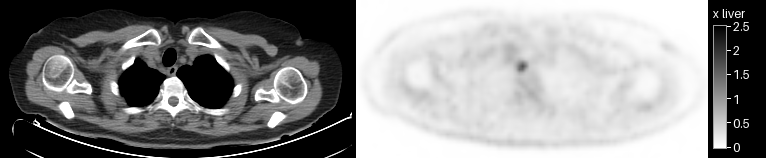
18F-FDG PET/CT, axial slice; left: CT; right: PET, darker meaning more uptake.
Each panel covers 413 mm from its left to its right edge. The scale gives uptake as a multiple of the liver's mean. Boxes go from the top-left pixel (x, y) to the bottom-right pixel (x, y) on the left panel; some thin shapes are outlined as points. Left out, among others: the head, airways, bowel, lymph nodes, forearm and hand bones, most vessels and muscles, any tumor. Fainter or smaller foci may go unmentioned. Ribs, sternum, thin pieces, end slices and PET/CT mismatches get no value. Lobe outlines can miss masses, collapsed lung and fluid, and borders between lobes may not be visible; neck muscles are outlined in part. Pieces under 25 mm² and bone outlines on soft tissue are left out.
Lower neck and top of the chest.
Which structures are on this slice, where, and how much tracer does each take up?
Outlined structures:
- Left upper lobe: (176, 56) to (233, 107); mean uptake 0.2 times the liver's
- Right upper lobe: (119, 59) to (164, 106); mean uptake 0.3 times the liver's
- Left deep back muscles: (177, 110) to (198, 125); mean uptake 0.3 times the liver's
- Right deep back muscles: (147, 109) to (169, 125); mean uptake 0.3 times the liver's
- Left clavicle: (189, 29) to (219, 48); mean uptake 0.3 times the liver's
- Right clavicle: (124, 30) to (160, 48)
- Left humerus: (274, 67) to (306, 103); mean uptake 0.1 times the liver's
- Right humerus: (43, 55) to (73, 91); mean uptake 0.2 times the liver's
- Left scapula: (256, 88) to (280, 102) and (268, 112) to (285, 126)
- Right scapula: (65, 79) to (91, 93) and (59, 102) to (73, 117)
- Vertebrae (parts of two levels): (164, 77) to (182, 88) and outline (174, 91) (181, 92) (184, 101) (195, 111) (183, 108) (173, 115) (161, 107) (150, 111) (152, 106) (162, 100) (165, 92)
- Right ribs: (123, 57) to (133, 69) and (112, 83) to (118, 94) and (126, 108) to (142, 112)
- Left ribs: (216, 56) to (228, 70) and (233, 85) to (240, 96) and (188, 98) to (225, 114)